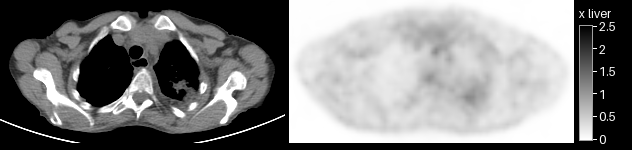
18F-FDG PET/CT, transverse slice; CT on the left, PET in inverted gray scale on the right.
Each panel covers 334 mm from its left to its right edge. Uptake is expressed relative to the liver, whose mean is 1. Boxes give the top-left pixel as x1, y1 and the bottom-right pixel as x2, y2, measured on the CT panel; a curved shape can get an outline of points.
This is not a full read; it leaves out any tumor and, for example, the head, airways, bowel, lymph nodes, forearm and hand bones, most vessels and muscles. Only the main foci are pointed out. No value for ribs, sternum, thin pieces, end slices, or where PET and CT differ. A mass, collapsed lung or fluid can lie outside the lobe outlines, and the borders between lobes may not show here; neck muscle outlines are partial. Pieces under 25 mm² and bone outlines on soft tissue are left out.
Chest.
| Structure | Location | Uptake |
|---|---|---|
| left upper lobe | x1=154 y1=42 x2=197 y2=100 | mean uptake 0.4 times the liver's |
| right upper lobe | x1=78 y1=37 x2=132 y2=105 | mean uptake 0.3 times the liver's |
| left deep back muscles | x1=141 y1=108 x2=163 y2=121 | - |
| right deep back muscles | x1=113 y1=109 x2=134 y2=121 | - |
| left clavicle | x1=154 y1=16 x2=177 y2=30 | - |
| right clavicle | x1=110 y1=16 x2=132 y2=30 | mean uptake 0.7 times the liver's |
| left humerus | x1=242 y1=74 x2=246 y2=81 | - |
| left scapula | outline 235,71 242,75 245,85 231,93 236,106 222,122 227,111 226,103 222,99 211,102 215,98 216,88 | mean uptake 0.5 times the liver's |
| right scapula | outline 40,68 50,72 58,90 88,112 93,123 77,108 65,103 59,103 55,108 60,122 52,121 52,104 46,96 46,85 34,76 35,71 | mean uptake 0.5 times the liver's |
| vertebrae (parts of two levels) | x1=130 y1=70 x2=151 y2=93 and x1=113 y1=96 x2=134 y2=113 and x1=135 y1=102 x2=151 y2=116 | mean uptake 0.9 times the liver's |
| right ribs | x1=90 y1=29 x2=107 y2=49 and x1=73 y1=70 x2=78 y2=80 and x1=74 y1=91 x2=79 y2=98 and x1=101 y1=93 x2=126 y2=111 and x1=81 y1=102 x2=90 y2=108 | - |
| left ribs | x1=181 y1=38 x2=197 y2=60 and x1=199 y1=83 x2=205 y2=93 and x1=189 y1=103 x2=197 y2=109 and x1=173 y1=108 x2=186 y2=118 | - |